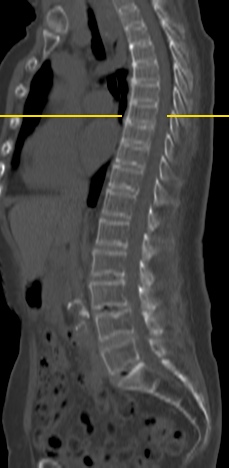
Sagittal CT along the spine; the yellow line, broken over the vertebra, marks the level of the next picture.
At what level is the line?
The line crosses the T8 vertebral body.
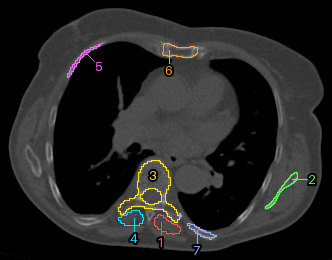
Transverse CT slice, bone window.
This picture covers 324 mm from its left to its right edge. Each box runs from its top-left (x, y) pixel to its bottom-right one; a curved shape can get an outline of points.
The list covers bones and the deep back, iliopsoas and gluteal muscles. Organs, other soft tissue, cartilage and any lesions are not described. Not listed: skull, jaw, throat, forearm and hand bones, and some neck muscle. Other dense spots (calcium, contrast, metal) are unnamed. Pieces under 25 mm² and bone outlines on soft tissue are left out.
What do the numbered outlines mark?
1: left deep back muscles
2: left scapula
3: T8 vertebra
4: right deep back muscles
5: right 4th rib
6: sternum
7: left 8th rib
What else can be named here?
Part of T7: (146, 210) to (154, 220)
Left 4th rib: (274, 92) to (282, 125)
Left 5th rib: (275, 144) to (280, 163)
Left 6th rib: (261, 173) to (270, 193)
Left 7th rib: (237, 204) to (253, 225)
Right 5th rib: (49, 107) to (56, 126)
Right 6th rib: (46, 143) to (53, 163)
Right 7th rib: (49, 178) to (60, 205)
Right 8th rib: (75, 217) to (103, 225)
Right scapula: (25, 146) to (41, 175)